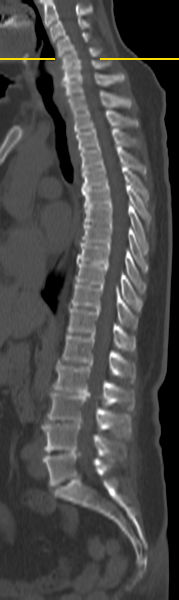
The yellow line on this side view shows where the following axial slice lies.
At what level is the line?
The line runs through the body of C5.
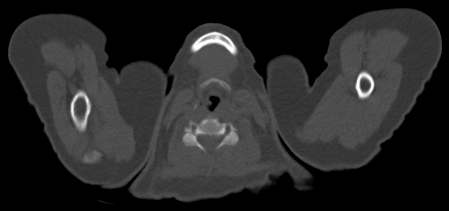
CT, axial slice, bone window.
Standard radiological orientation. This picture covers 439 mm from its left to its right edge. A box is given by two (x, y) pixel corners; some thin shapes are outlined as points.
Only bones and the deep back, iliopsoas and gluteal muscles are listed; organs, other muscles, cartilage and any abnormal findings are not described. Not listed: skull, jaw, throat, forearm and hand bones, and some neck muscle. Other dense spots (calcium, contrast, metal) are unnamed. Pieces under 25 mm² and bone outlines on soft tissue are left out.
[{"structure": "C5 vertebra", "location": "(183, 118)-(236, 150) and (217, 136)-(237, 147)"}, {"structure": "part of C6", "location": "(227, 131)-(235, 137)"}, {"structure": "left humerus", "location": "(355, 70)-(374, 98)"}, {"structure": "right humerus", "location": "(71, 89)-(90, 131)"}, {"structure": "right scapula", "location": "(85, 153)-(98, 161)"}, {"structure": "left deep back muscles (part)", "location": "(217, 151)-(233, 166)"}, {"structure": "right deep back muscles (part)", "location": "(182, 154)-(200, 166)"}]